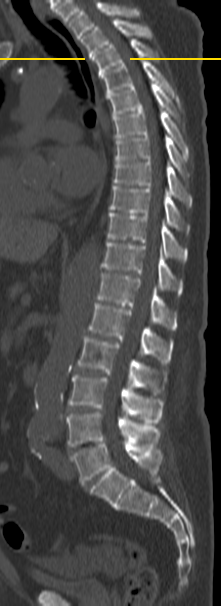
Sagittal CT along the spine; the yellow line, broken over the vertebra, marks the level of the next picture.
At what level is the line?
Level: T3.
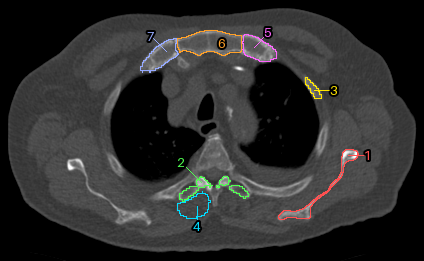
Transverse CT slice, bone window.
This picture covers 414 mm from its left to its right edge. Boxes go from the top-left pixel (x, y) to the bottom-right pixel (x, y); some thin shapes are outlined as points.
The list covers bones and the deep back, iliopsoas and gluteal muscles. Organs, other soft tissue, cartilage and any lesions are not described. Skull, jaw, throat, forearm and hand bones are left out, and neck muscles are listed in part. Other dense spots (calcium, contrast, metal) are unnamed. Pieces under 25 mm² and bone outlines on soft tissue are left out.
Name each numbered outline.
1: left scapula
2: T4
3: left rib 2
4: right paraspinal muscles
5: left rib 1
6: sternum
7: right rib 1
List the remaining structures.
T3: (196, 137) to (230, 170) and (206, 186) to (219, 205)
Left rib 3: (316, 125) to (327, 155)
Left rib 4: outline (232, 167) (237, 174) (272, 188) (289, 186) (306, 177) (310, 179) (292, 195) (263, 195) (251, 192) (233, 179) (229, 173)
Right rib 2: (105, 85) to (119, 115)
Right rib 3: (108, 154) to (124, 176)
Right rib 4: outline (194, 168) (196, 173) (192, 181) (183, 186) (173, 198) (151, 199) (155, 194) (184, 179)
Right clavicle: (177, 56) to (188, 67)
Right scapula: outline (72, 158) (82, 161) (88, 185) (94, 191) (122, 209) (143, 209) (150, 222) (131, 220) (118, 223) (115, 209) (107, 200) (89, 191) (84, 175) (79, 170) (67, 169) (66, 163)
Left paraspinal muscles: (220, 191) to (248, 215)